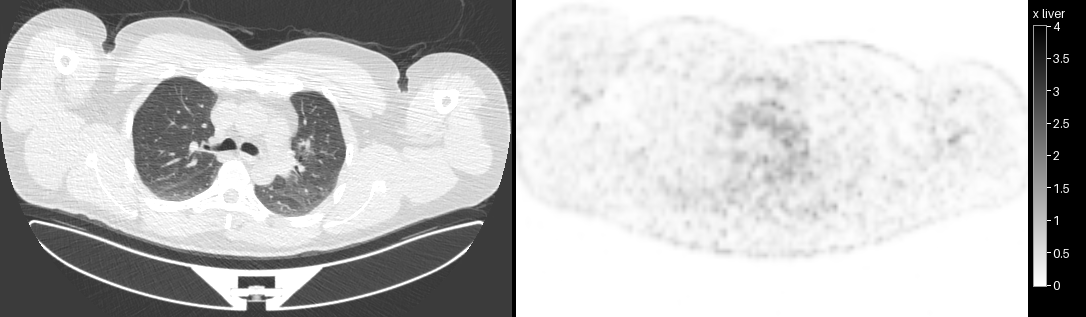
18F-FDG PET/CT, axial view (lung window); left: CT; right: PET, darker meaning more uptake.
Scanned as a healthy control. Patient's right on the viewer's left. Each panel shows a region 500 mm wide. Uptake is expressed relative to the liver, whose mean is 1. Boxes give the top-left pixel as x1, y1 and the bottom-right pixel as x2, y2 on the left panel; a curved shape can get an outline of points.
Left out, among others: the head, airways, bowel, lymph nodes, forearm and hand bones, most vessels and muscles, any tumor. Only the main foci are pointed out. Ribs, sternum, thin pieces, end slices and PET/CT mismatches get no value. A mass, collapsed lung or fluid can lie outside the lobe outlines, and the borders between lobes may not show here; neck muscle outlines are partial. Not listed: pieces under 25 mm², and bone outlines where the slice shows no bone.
Chest.
Outlined structures:
- Left lower lobe: x1=255 y1=181 x2=307 y2=215; mean uptake 0.5 times the liver's
- Right lower lobe: outline 219,163 220,168 211,185 203,191 182,200 159,197 164,190 180,186
- Left upper lobe: x1=273 y1=93 x2=344 y2=211; mean uptake 0.3 times the liver's
- Right upper lobe: x1=133 y1=78 x2=218 y2=194; mean uptake 0.3 times the liver's
- Aorta: x1=236 y1=103 x2=268 y2=134 and x1=252 y1=158 x2=275 y2=183; mean uptake 0.9 times the liver's
- Pulmonary artery: x1=266 y1=119 x2=288 y2=173; mean uptake 1.0 times the liver's
- Left deep back muscles: x1=234 y1=213 x2=263 y2=235; mean uptake 0.2 times the liver's
- Right deep back muscles: x1=192 y1=208 x2=223 y2=227; mean uptake 0.2 times the liver's
- Left humerus: x1=433 y1=89 x2=458 y2=113; mean uptake 0.3 times the liver's
- Right humerus: x1=54 y1=47 x2=79 y2=74; mean uptake 0.2 times the liver's
- Left scapula: outline 379,180 384,182 385,190 383,192 376,191 362,210 346,221 328,227 324,226 328,222 338,222 355,213 368,199 374,182
- Right scapula: outline 91,153 96,155 98,174 102,184 114,199 126,210 135,212 135,215 117,205 100,185 95,170 86,163 86,158
- Sternum: x1=213 y1=68 x2=277 y2=92
- Vertebrae (parts of two levels): x1=224 y1=161 x2=247 y2=173 and outline 223,167 226,174 240,181 247,174 243,198 260,211 262,220 255,220 243,209 229,210 219,206 206,207 199,212 194,209 200,202 218,195 218,178 and x1=226 y1=215 x2=230 y2=227
- Right ribs: x1=197 y1=70 x2=207 y2=81 and x1=160 y1=70 x2=173 y2=77 and x1=126 y1=113 x2=133 y2=137 and x1=126 y1=159 x2=133 y2=181 and outline 215,181 215,193 192,207 157,210 146,203 147,199 186,201 206,191
- Left ribs: x1=288 y1=78 x2=302 y2=90 and x1=323 y1=87 x2=336 y2=103 and x1=346 y1=144 x2=351 y2=164 and x1=334 y1=185 x2=344 y2=203 and x1=246 y1=185 x2=269 y2=216 and x1=286 y1=215 x2=322 y2=226